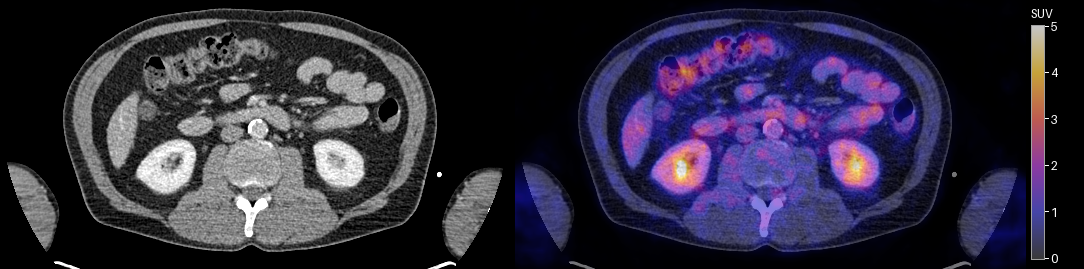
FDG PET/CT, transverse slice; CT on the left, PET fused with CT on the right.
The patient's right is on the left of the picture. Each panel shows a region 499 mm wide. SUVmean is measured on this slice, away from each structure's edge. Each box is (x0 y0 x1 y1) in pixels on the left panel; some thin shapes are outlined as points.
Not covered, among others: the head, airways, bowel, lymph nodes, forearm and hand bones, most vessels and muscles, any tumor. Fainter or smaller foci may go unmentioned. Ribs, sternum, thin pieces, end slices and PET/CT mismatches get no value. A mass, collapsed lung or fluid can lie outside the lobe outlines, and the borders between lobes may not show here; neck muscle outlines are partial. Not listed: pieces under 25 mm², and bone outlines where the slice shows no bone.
Abdominal level.
Structures:
Gallbladder: (138 101 156 118)
Left kidney: (314 139 364 186); mean SUV 2.8
Right kidney: (137 139 196 194); mean SUV 2.7
Liver: (106 93 137 167); mean SUV 1.7
Aorta: (248 119 267 138); mean SUV 1.8
IVC: (221 125 242 141); mean SUV 1.5
Left paraspinal muscles: (257 202 331 241); mean SUV 0.5
Right paraspinal muscles: (174 204 242 241); mean SUV 0.6
Left psoas muscle: (280 148 302 192); mean SUV 0.8
Right psoas muscle: (203 147 225 195); mean SUV 1.3
Vertebra: (225 145 275 179) and outline 241,198 248,201 251,207 260,199 265,199 267,202 267,206 261,207 254,216 251,235 246,235 244,232 248,218 238,207 237,202
Increased uptake in or close to the left kidney lies at (336 157 345 172); SUV up to 4.9 here. On PET there is increased uptake at (161 159 172 178), in or next to the right kidney (peak above the display maximum of SUV 5).